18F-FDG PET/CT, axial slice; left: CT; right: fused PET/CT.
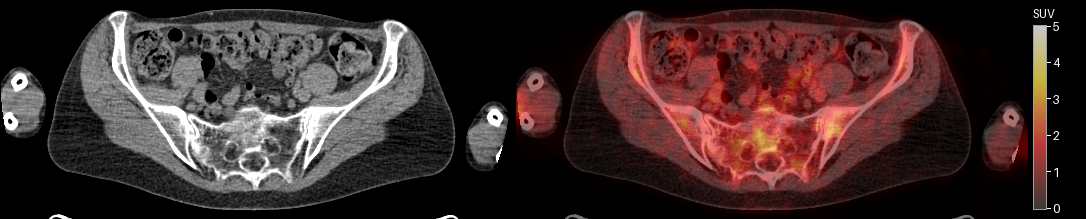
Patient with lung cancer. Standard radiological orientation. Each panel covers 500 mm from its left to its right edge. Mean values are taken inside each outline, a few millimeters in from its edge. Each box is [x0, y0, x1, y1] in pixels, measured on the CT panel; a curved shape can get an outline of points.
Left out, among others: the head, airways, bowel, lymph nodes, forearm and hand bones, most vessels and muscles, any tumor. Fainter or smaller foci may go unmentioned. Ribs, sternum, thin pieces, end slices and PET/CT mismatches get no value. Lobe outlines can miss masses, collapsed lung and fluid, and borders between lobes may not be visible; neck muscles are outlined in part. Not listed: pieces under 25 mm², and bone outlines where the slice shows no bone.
Pelvic level.
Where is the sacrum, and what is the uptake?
At [189, 106, 308, 187]; SUVmean 1.8.
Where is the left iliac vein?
At [294, 87, 310, 101].
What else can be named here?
Left iliopsoas: [300, 64, 377, 104]; SUVmean 0.9
Right deep back muscles: [218, 176, 250, 191]; SUVmean 0.9
Right iliopsoas: [132, 58, 199, 103]; SUVmean 1.1
Right ilium: outline 115,12 125,12 123,51 134,86 147,101 174,105 187,116 193,128 194,155 191,158 194,168 177,155 146,108 115,74 112,66 115,32 109,21 109,16; SUVmean 1.6
Left ilium: outline 386,21 397,21 405,27 397,42 394,74 376,91 361,98 330,128 319,151 304,168 309,143 306,138 309,110 348,104 375,80 385,60 383,24; SUVmean 1.8
Left gluteus maximus: outline 372,128 382,128 382,138 335,164 314,183 301,184 304,176 329,150; SUVmean 0.7
Right gluteus maximus: outline 106,124 117,125 147,147 173,156 210,182 211,188 201,188 151,155 109,137 103,131; SUVmean 0.7
Right gluteus minimus: outline 106,30 111,33 111,69 133,98 121,94 101,72 100,48; SUVmean 0.9
Left gluteus medius: outline 411,53 419,59 422,70 416,98 397,114 363,124 331,146 324,147 329,133 349,113 400,80; SUVmean 0.7
Left deep back muscles: [264, 176, 285, 191]
Right gluteus medius: outline 87,52 93,53 99,71 114,91 130,102 165,139 166,151 147,146 122,124 101,117 89,104 81,83 81,62; SUVmean 0.8